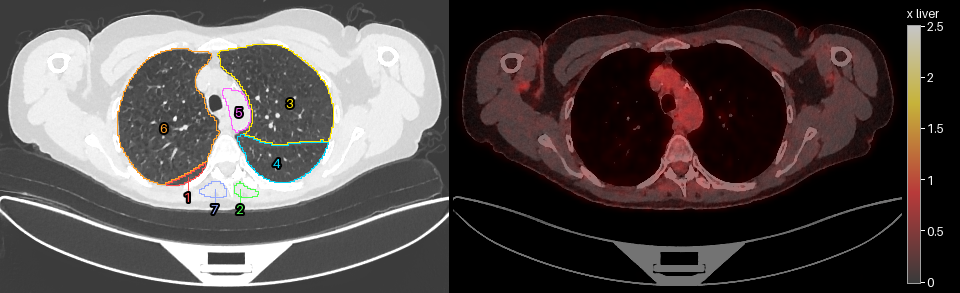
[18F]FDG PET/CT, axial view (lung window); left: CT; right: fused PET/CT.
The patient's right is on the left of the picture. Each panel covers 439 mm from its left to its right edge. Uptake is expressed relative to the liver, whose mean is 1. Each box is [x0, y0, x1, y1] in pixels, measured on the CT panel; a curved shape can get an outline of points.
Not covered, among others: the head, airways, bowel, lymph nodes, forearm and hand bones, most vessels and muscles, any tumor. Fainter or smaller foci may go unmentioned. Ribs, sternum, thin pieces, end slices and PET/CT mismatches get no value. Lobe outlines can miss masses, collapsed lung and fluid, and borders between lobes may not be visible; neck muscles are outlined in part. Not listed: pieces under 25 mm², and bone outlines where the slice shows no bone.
The slice passes through the chest.
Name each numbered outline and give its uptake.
1: right lower lobe
2: left deep back muscles
3: left upper lobe, mean uptake 0.1 times the liver's
4: left lower lobe, mean uptake 0.1 times the liver's
5: aorta, mean uptake 0.7 times the liver's
6: right upper lobe, mean uptake 0.1 times the liver's
7: right deep back muscles, mean uptake 0.4 times the liver's
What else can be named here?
Left humerus: [378, 45, 399, 66]; mean uptake 0.2 times the liver's
Right humerus: [47, 53, 69, 72]; mean uptake 0.2 times the liver's
Left scapula: [325, 128, 362, 176]
Right scapula: [86, 136, 128, 178]
Sternum: [198, 38, 236, 50]
Vertebrae (parts of two levels): [212, 136, 239, 161] and [231, 160, 257, 188] and [212, 166, 222, 179] and [225, 182, 233, 198]; mean uptake 0.6 times the liver's
Right ribs: [148, 43, 175, 57] and [111, 98, 120, 119] and [113, 135, 120, 151] and [184, 159, 213, 189] and [128, 166, 150, 187]
Left ribs: [264, 40, 287, 47] and [319, 72, 330, 87] and [333, 106, 338, 122] and [322, 141, 334, 164] and outline 242,157 248,166 264,179 276,183 300,183 300,187 295,190 261,187 241,165